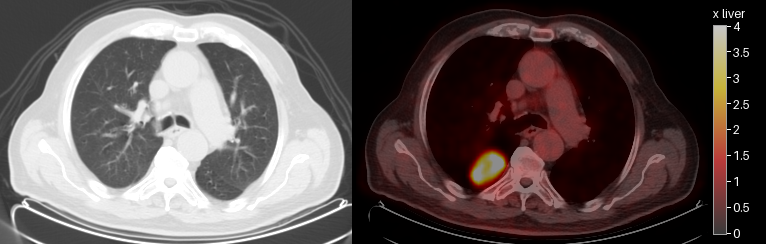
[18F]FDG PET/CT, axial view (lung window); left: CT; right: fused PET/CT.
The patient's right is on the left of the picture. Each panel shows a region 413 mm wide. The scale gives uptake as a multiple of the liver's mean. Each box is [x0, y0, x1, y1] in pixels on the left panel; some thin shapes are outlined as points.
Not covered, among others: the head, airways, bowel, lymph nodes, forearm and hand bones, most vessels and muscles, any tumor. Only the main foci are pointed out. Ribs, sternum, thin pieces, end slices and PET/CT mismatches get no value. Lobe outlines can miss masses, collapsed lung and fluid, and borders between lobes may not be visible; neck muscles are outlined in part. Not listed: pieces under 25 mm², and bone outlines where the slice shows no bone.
Thoracic level.
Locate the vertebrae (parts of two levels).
Outline 166,148 174,150 187,162 187,166 184,170 182,163 172,154 161,158 161,163 157,166 156,158 and outline 160,166 170,174 183,171 182,184 194,197 195,204 190,203 179,192 169,190 157,190 148,197 141,198 141,193 157,180 and [164, 191, 173, 209].
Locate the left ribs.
At [245, 50, 257, 62] and outline 280,136 281,147 276,163 267,179 262,183 and outline 187,172 190,173 193,183 205,198 206,204 200,206 197,198 187,186 185,182 and [225, 199, 244, 211].
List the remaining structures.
Left paraspinal muscles: [171, 196, 196, 214]; about 0.5 x liver
Lower lobe of the left lung: [195, 156, 244, 201]; about 0.3 x liver
Right paraspinal muscles: [139, 194, 163, 210]; about 0.5 x liver
Upper lobe of the right lung: [70, 36, 175, 181] and [130, 119, 159, 152]; about 0.2 x liver
Left scapula: outline 299,154 304,154 307,157 290,167 284,184 272,194 259,200 251,209 247,208 258,198 270,194 284,181 293,158
Right ribs: outline 85,61 86,64 70,101 69,146 64,129 65,100 74,75 and outline 153,169 156,173 154,179 139,193 136,199 130,198 129,190 142,182 and [91, 181, 109, 197]
Pulmonary artery: [192, 82, 225, 143]; about 0.7 x liver
Aorta: [163, 51, 198, 87] and [177, 130, 207, 161]; about 0.8 x liver
Lower lobe of the right lung: [150, 136, 162, 157] and [101, 180, 116, 188]
Sternum: [174, 27, 197, 41]
Upper lobe of the left lung: [198, 43, 278, 188]; about 0.2 x liver
Right scapula: outline 42,140 61,161 67,178 76,186 98,197 99,200 93,199 65,178 58,159 51,153 43,152 40,149 39,144
There is a focus of increased uptake in the right lung field, in or next to the upper lobe of the right lung (peak above the display maximum of 4 x liver), at [113, 150, 151, 185].